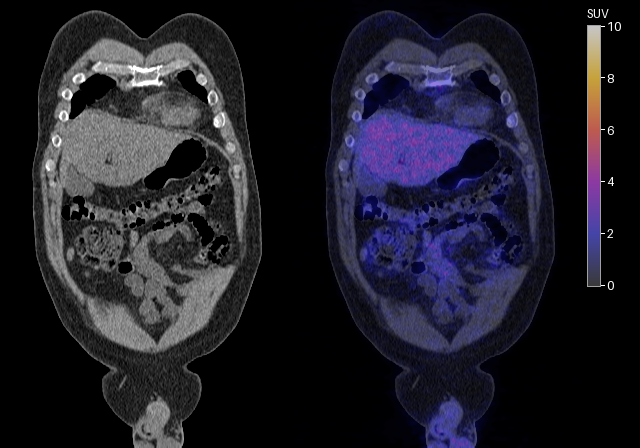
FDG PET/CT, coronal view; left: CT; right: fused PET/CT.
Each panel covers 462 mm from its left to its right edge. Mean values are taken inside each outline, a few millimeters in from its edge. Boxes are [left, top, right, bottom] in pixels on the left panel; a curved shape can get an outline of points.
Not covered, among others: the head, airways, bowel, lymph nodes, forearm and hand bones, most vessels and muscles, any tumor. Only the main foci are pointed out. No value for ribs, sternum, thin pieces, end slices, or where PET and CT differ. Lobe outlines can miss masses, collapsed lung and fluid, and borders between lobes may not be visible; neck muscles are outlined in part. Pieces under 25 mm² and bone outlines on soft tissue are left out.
The plane lies in the front part of the trunk.
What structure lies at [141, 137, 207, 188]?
Stomach, SUVmean 0.5.
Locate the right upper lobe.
At [87, 75, 111, 80].
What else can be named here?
Right middle lobe: [70, 81, 114, 117]; SUVmean 0.6
Left upper lobe: [178, 71, 206, 100]
Right ventricle: [153, 97, 196, 125]; SUVmean 1.1
Gallbladder: [65, 174, 94, 196]; SUVmean 1.3
Sternum: [132, 66, 159, 85]
Right ribs: [72, 73, 83, 81] and [62, 90, 70, 98] and [59, 111, 67, 119] and [51, 135, 59, 145]
Left ribs: [208, 92, 217, 104] and [220, 112, 223, 115]
Liver: [59, 109, 189, 186]; SUVmean 2.5